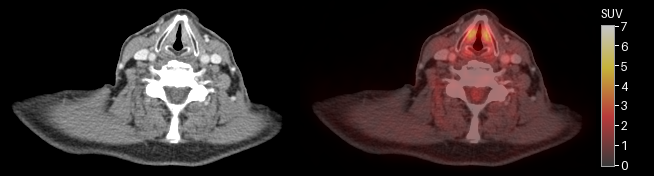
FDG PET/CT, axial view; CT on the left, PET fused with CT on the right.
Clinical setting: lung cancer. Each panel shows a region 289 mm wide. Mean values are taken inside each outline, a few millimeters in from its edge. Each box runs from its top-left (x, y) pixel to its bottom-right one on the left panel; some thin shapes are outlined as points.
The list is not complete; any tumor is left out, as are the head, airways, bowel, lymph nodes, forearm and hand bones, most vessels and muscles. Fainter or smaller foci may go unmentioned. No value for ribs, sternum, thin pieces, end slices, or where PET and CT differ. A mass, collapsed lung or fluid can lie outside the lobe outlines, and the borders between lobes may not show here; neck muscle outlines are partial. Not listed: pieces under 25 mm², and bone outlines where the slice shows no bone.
Level of the lower cervical spine.
Outlined structures:
Left deep back muscles (part): (182, 109) to (211, 135); SUVmean 0.8
Right deep back muscles (part): (135, 104) to (165, 132); SUVmean 0.9
Cervical vertebrae (parts of three levels): (167, 61) to (186, 66) and (144, 64) to (203, 89) and (147, 86) to (163, 92) and (190, 86) to (212, 95) and (147, 90) to (165, 100) and (187, 93) to (205, 101) and (167, 104) to (183, 138); SUVmean 1.1
There is a focus of increased uptake in the lower neck, near the midline, in front of the spine (peak SUV 4.1 in this picture), at (165, 27) to (192, 43).